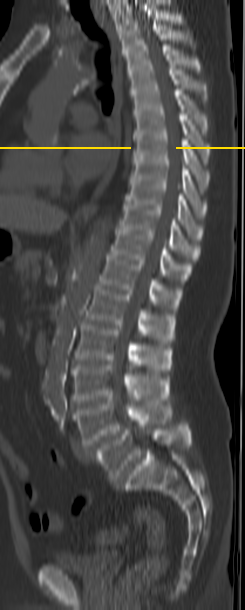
Sagittal CT along the spine; the yellow line, broken over the vertebra, marks the level of the next picture.
The line crosses the T7 vertebral body.
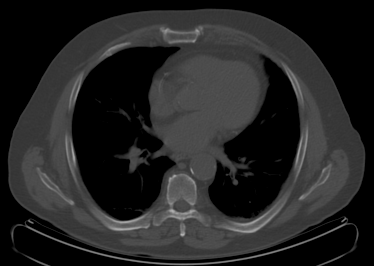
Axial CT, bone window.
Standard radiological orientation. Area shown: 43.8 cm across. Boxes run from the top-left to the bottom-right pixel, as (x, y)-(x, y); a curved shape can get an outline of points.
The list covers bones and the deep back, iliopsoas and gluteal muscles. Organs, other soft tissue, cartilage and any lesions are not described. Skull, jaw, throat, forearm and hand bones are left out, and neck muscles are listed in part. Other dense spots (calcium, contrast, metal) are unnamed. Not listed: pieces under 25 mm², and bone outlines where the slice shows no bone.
[{"structure": "part of T6", "location": "(180, 222)-(184, 235)"}, {"structure": "T7", "location": "(152, 174)-(209, 225)"}, {"structure": "left rib 5", "location": "(285, 67)-(302, 104)"}, {"structure": "left rib 6", "location": "(294, 131)-(307, 177)"}, {"structure": "left rib 7", "location": "outline (275, 206) (279, 208) (276, 213) (255, 231) (242, 232) (219, 227) (228, 222) (252, 222)"}, {"structure": "right rib 4", "location": "(100, 52)-(108, 59)"}, {"structure": "right rib 5", "location": "(69, 76)-(81, 109)"}, {"structure": "right rib 6", "location": "(65, 136)-(76, 181)"}, {"structure": "right rib 7", "location": "(102, 214)-(149, 230)"}, {"structure": "sternum", "location": "(164, 29)-(198, 43)"}, {"structure": "left scapula", "location": "outline (329, 165) (330, 171) (325, 181) (317, 185) (304, 198) (299, 199) (319, 179) (323, 169)"}, {"structure": "right scapula", "location": "outline (38, 169) (45, 174) (73, 204) (69, 203) (57, 192) (45, 185) (39, 176)"}, {"structure": "left paraspinal muscles", "location": "(187, 221)-(219, 241)"}, {"structure": "right paraspinal muscles", "location": "(144, 220)-(177, 239)"}]